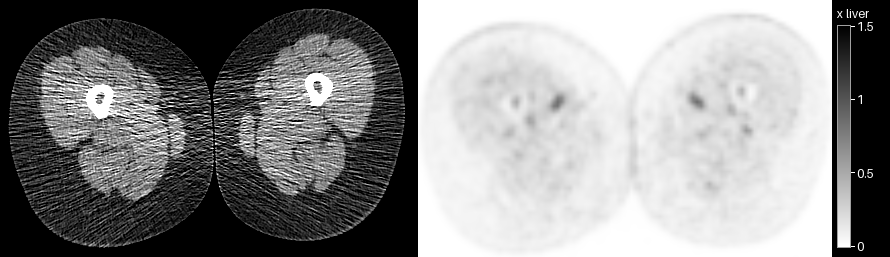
FDG PET/CT, axial slice; left: CT; right: PET, darker meaning more uptake.
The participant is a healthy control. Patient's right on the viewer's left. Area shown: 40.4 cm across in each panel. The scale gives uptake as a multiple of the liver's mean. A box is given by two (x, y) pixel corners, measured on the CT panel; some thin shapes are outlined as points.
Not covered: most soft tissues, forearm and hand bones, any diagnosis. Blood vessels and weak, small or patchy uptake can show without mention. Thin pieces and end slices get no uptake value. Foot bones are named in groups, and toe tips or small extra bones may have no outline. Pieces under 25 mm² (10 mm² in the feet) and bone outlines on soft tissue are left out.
The slice passes through the thighs.
Left femur, (304, 73)-(333, 105), mean uptake 0.2 times the liver's. Right femur, (85, 84)-(114, 118), mean uptake 0.2 times the liver's.